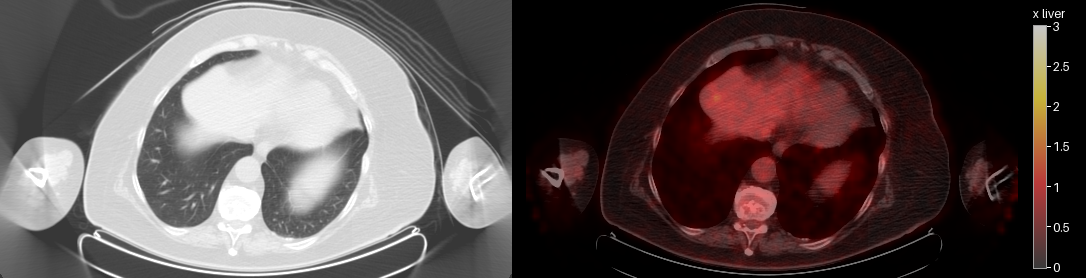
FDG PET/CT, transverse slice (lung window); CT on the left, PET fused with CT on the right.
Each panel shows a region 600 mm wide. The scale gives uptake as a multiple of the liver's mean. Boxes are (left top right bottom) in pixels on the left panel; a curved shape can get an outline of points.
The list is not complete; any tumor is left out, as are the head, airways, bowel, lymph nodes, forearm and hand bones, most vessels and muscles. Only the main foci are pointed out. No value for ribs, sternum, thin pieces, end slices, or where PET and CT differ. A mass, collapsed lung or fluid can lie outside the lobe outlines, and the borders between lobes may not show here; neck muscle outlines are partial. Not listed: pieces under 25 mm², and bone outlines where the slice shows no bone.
Lower chest and upper abdomen.
Liver (184 68 284 133): mean uptake on this slice 0.9 times the whole liver's mean. The left lower lobe is at (261 128 368 238), mean uptake 0.3 times the liver's. The right lower lobe is at (137 93 252 227), mean uptake 0.3 times the liver's. The right middle lobe is at outline 242,50 256,50 259,53 254,57 212,65 208,71 187,83 178,94 166,95 184,74 211,56 224,51. Left upper lobe at (358 111 365 128). Spleen at (303 165 329 191). Myocardium at (293 102 343 147). Right ventricle, (279 81 330 123), mean uptake 0.6 times the liver's. Aorta (236 157 259 182): mean uptake 0.8 times the liver's. The inferior vena cava is at (228 125 254 140). Left deep back muscles, (238 236 274 253), mean uptake 0.3 times the liver's. Right deep back muscles (190 230 229 246): mean uptake 0.4 times the liver's. Left humerus: (469 178 476 196). Right humerus (27 168 48 186): mean uptake 0.2 times the liver's. Vertebrae (parts of two levels): outline 235,187 252,191 254,195 258,196 260,205 257,212 255,212 258,204 256,200 253,202 241,192 231,192 229,195 224,194 and (219 195 256 220) and (219 225 250 243). The right ribs are at (154 87 168 104) and (137 128 144 146) and (132 175 143 201) and (165 227 187 234). The left ribs are at (364 117 371 131) and (363 155 368 172) and (342 194 356 216) and (284 238 316 249).